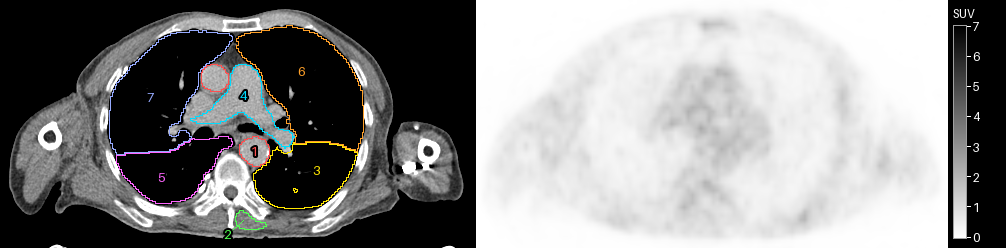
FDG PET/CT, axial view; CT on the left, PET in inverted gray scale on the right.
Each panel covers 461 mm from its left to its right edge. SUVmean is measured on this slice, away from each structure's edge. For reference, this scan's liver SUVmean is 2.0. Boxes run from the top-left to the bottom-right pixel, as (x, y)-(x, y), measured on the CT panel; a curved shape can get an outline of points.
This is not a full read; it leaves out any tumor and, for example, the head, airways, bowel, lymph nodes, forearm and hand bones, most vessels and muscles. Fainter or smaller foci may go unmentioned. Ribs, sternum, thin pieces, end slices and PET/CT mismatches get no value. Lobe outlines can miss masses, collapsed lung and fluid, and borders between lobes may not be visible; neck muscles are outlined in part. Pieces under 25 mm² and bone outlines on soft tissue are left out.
Thoracic level.
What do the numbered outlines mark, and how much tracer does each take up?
1: aorta, mean SUV 1.4, below the liver
2: left paraspinal muscles, mean SUV 0.8
3: lower lobe of the left lung, mean SUV 0.4, well below the liver
4: pulmonary artery, mean SUV 1.5, below the liver
5: lower lobe of the right lung, mean SUV 0.5, well below the liver
6: upper lobe of the left lung, mean SUV 0.4, well below the liver
7: upper lobe of the right lung, mean SUV 0.4, well below the liver
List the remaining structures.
Right paraspinal muscles: (192, 209)-(226, 228); mean SUV 1.0
Left humerus: (417, 138)-(439, 165); mean SUV 0.6
Right humerus: (38, 122)-(61, 149); mean SUV 0.7
Left scapula: (313, 217)-(337, 231)
Right scapula: (124, 208)-(151, 226)
Sternum: (222, 18)-(262, 31)
Vertebrae (parts of two levels): (221, 155)-(243, 164) and outline (246, 170) (245, 195) (263, 213) (263, 218) (255, 217) (245, 206) (236, 203) (239, 190) (231, 183) (221, 190) (225, 201) (213, 206) (206, 214) (196, 212) (204, 202) (215, 197) (216, 175) (226, 181) (243, 181) and (229, 207)-(234, 226)
Right ribs: (158, 25)-(178, 37) and (107, 69)-(126, 91) and (101, 109)-(108, 131) and (107, 152)-(118, 178) and (196, 179)-(214, 205) and (136, 198)-(175, 215)
Left ribs: (306, 25)-(318, 32) and (352, 61)-(366, 86) and (364, 104)-(372, 124) and (355, 144)-(366, 171) and (247, 182)-(267, 214) and outline (343, 192) (345, 194) (337, 205) (323, 217) (304, 220) (309, 218) (313, 212) (325, 206) (336, 195)